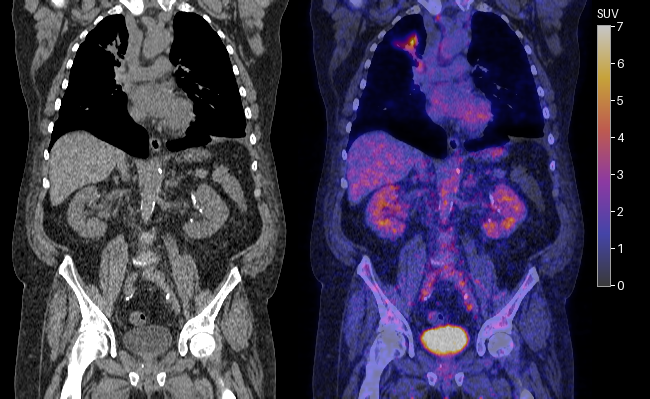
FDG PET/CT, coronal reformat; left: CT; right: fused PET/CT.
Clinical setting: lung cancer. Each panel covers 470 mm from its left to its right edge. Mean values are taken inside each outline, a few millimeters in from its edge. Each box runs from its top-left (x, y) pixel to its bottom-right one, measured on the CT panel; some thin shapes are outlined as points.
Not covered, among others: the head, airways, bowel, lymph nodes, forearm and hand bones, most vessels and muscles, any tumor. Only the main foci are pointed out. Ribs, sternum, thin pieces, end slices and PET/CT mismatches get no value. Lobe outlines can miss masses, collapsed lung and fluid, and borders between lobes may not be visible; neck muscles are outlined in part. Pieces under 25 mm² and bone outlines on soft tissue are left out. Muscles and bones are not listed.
The plane lies in the middle of the trunk.
The left adrenal gland is at (168, 174) to (181, 186). The right adrenal gland is at (113, 174) to (118, 183). Urinary bladder, (123, 326) to (170, 355), peak above SUV 7, the top of the scale. The left kidney is at (182, 184) to (228, 237), SUVmean 3.1, above the liver. Right kidney (67, 185) to (105, 237) and (100, 200) to (106, 207): SUVmean 3.0, above the liver. The liver is at (49, 131) to (124, 205), SUVmean 2.2. The left lower lobe is at (166, 122) to (216, 151), SUVmean 0.4, well below the liver. Right lower lobe, (48, 90) to (148, 156), SUVmean 0.3, well below the liver. Right middle lobe, (67, 77) to (125, 100), SUVmean 0.5, well below the liver. Left upper lobe, (169, 11) to (245, 136), SUVmean 0.4, well below the liver. Right upper lobe (70, 15) to (127, 80): SUVmean 0.4, well below the liver. The pancreas is at (193, 169) to (206, 177), SUVmean 1.5, below the liver. Stomach (175, 150) to (209, 162): SUVmean 2.0, similar to the liver. The myocardium is at (163, 97) to (195, 134), SUVmean 2.2, similar to the liver. Left atrium (133, 82) to (176, 119): SUVmean 2.0, similar to the liver. Right atrium at (130, 107) to (143, 121). Left ventricle: (167, 103) to (181, 121). Aorta (141, 161) to (161, 222) and (143, 28) to (169, 57): SUVmean 2.1, similar to the liver. The left iliac vein is at outline (147, 266) (153, 266) (161, 273) (177, 298) (179, 312) (175, 312) (172, 308) (169, 294) (153, 280) (145, 276) (143, 272), SUVmean 2.3, similar to the liver. Right iliac vein, (123, 272) to (137, 293), SUVmean 2.5, similar to the liver. Inferior vena cava at (117, 159) to (128, 179). The portal and splenic vein is at (188, 170) to (190, 173). The pulmonary artery is at (124, 58) to (169, 80), SUVmean 1.7, below the liver.
Increased uptake in or close to the left kidney lies at (192, 223) to (195, 226), (205, 197) to (213, 199) and (205, 217) to (215, 228); highest among them: peak SUV 5.0 in this picture. On PET there is increased uptake at (80, 200) to (88, 207) and (81, 219) to (89, 224), in or next to the right kidney (brightest of these: peak SUV 5.0 in this picture).
Focal uptake in the right lung field, in or next to the right upper lobe, at (98, 34) to (118, 50): peak SUV 6.2 in this picture. Focal uptake in the chest, right of the midline, next to the right upper lobe, at (120, 62) to (124, 68): peak SUV 3.7 in this picture.